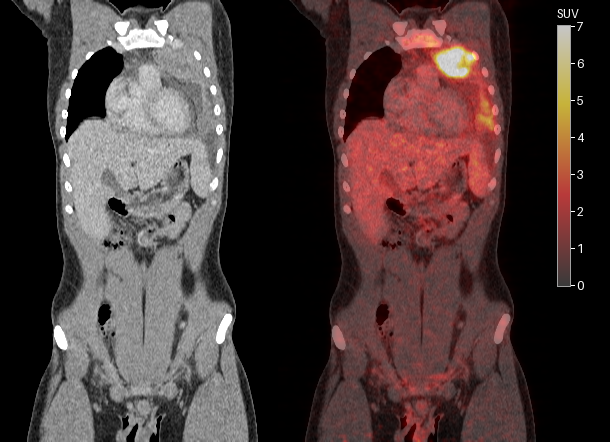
FDG PET/CT, coronal slice; CT on the left, PET fused with CT on the right.
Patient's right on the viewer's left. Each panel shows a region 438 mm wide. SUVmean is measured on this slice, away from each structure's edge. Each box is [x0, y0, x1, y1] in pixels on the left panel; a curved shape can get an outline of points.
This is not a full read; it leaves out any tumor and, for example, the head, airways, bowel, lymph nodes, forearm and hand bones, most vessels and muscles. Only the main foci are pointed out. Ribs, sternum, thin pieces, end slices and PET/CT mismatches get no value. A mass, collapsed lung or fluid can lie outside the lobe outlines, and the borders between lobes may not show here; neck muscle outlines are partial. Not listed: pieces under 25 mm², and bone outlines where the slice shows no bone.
The plane lies in the front part of the trunk.
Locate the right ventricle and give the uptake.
At [115, 75, 163, 136]; mean SUV 1.6, below the liver.
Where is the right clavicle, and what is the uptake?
At [115, 21, 128, 35]; mean SUV 1.6.
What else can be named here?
Heart muscle: [142, 88, 191, 134]; mean SUV 1.6, below the liver
Middle lobe of the right lung: [67, 81, 109, 128]; mean SUV 0.4, well below the liver
Gallbladder: [102, 170, 118, 190]; mean SUV 1.9, similar to the liver
Left ventricle: [157, 94, 186, 130]; mean SUV 1.6, below the liver
Right atrium: [105, 79, 122, 117]; mean SUV 1.3, below the liver
Right iliac bone: [54, 326, 66, 349]; mean SUV 1.1
Pulmonary artery: [139, 66, 157, 78]; mean SUV 2.1, similar to the liver
Left ribs: [194, 52, 199, 59] and [203, 67, 208, 76] and [210, 86, 214, 95] and [215, 105, 218, 115] and [217, 125, 221, 134] and [217, 150, 221, 162] and [210, 178, 216, 188]
Stomach with its contents: [128, 159, 189, 216]; mean SUV 1.4, below the liver
Sternum: [121, 28, 163, 50]
Right iliopsoas muscle: [68, 341, 87, 375]; mean SUV 0.6
Upper lobe of the right lung: [74, 49, 122, 81]; mean SUV 0.5, well below the liver
Portal or splenic vein: [129, 157, 134, 160]
Right ribs: [86, 52, 92, 59] and [72, 69, 77, 78] and [67, 90, 70, 98] and [62, 110, 66, 117] and [60, 127, 64, 136] and [63, 154, 69, 166] and [65, 182, 71, 190] and [65, 206, 71, 213]
Left clavicle: [154, 21, 167, 36]; mean SUV 1.6
Liver: [68, 120, 199, 239]; mean SUV 2.1
Left iliopsoas muscle: [196, 328, 216, 377]; mean SUV 0.6
Aorta: [131, 84, 134, 89]
Lower lobe of the right lung: [65, 125, 75, 138]
Left iliac bone: [217, 315, 230, 342]; mean SUV 1.4
Spleen: [190, 148, 210, 196]; mean SUV 2.6, above the liver
An area of increased uptake lies in the chest, left of the midline, covering [153, 45, 198, 80]; peak above the display maximum of SUV 7. Focal uptake in the chest, left of the midline, at [197, 96, 214, 123]: SUV up to 4.4 here. There is a focus of increased uptake in the chest, left of the midline, next to the sternum (SUV up to 3.2 here), at [147, 47, 153, 50].